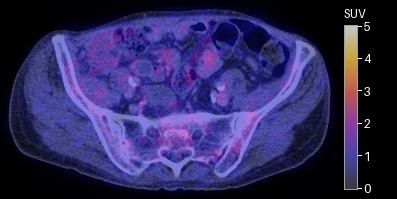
[18F]FDG PET/CT, axial slice; fused image.
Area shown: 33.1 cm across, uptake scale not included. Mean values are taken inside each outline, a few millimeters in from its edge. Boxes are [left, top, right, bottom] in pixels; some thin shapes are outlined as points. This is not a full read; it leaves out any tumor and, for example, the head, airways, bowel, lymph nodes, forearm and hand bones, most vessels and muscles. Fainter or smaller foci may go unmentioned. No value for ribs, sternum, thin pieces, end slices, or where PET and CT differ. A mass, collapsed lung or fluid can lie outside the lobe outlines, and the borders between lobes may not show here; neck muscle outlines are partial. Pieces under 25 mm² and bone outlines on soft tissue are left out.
The slice passes through the pelvis.
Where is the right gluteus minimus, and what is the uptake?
Outline 48,51 53,54 62,88 84,116 66,108 49,90 45,67; SUVmean about 0.6.
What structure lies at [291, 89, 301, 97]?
Left gluteus minimus.
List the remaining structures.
Left ilium: outline 296,40 310,44 315,53 302,68 295,88 259,118 238,164 224,176 219,176 214,169 236,130 236,115 261,108 290,82 296,59; SUVmean about 1.3
Right gluteus maximus: outline 36,124 55,129 68,140 101,155 118,169 119,174 108,173 79,157 52,148 39,136; SUVmean about 0.7
Right iliac vein: [125, 88, 133, 97]
Left gluteus maximus: outline 286,135 292,135 292,139 281,153 242,171 249,155; SUVmean about 0.7
Left gluteus medius: outline 311,75 316,75 321,84 321,96 315,107 264,144 249,147 260,124 298,97; SUVmean about 0.8
Left iliopsoas: [222, 61, 292, 110]; SUVmean about 1.0
Right ilium: outline 56,35 64,37 79,88 97,106 112,111 135,174 114,164 91,118 66,91 52,43; SUVmean about 1.2
Left iliac artery: [216, 81, 224, 90]
Right iliopsoas: [74, 61, 127, 105]; SUVmean about 1.2
Left iliac vein: [216, 92, 228, 105]
Left deep back muscles: [183, 163, 210, 180]; SUVmean about 0.8
Right iliac artery: [129, 77, 139, 85]
Right gluteus medius: outline 34,64 41,71 48,94 65,111 93,129 98,137 96,147 83,144 32,113 26,96 26,75; SUVmean about 0.8
Sacrum: [116, 112, 235, 176]; SUVmean about 1.2
Right deep back muscles: [143, 165, 170, 180]; SUVmean about 0.8